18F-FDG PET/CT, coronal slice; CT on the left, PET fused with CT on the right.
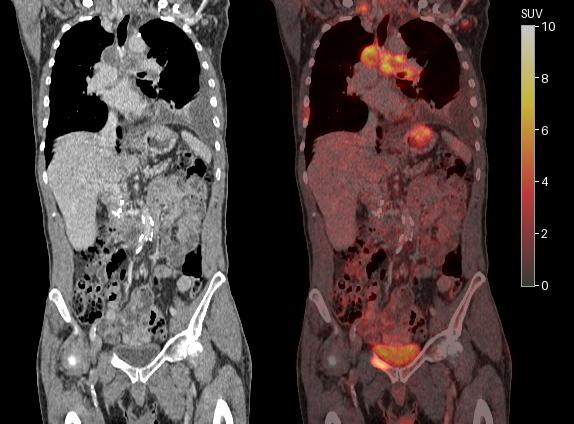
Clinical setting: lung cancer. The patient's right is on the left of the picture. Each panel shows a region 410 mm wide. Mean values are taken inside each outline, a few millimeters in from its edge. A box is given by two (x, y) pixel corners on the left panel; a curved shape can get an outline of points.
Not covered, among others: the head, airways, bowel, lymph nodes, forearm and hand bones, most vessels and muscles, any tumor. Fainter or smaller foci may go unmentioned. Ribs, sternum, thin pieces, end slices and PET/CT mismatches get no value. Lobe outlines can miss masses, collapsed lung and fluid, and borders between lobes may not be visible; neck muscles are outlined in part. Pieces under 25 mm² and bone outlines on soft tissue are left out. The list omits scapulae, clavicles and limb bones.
The plane lies in the middle of the trunk.
The liver is at (48, 152)-(137, 249), mean SUV 1.4. The lower lobe of the left lung is at (137, 73)-(190, 108), mean SUV 0.8, below the liver. Lower lobe of the right lung (44, 99)-(107, 164) and (116, 128)-(120, 136): mean SUV 0.4, well below the liver. Middle lobe of the right lung, (49, 86)-(97, 110), mean SUV 0.4, well below the liver. Upper lobe of the left lung (140, 21)-(198, 97) and (137, 81)-(150, 87): mean SUV 0.4, well below the liver. Upper lobe of the right lung, (50, 17)-(113, 91), mean SUV 0.4, well below the liver. Pancreas (109, 189)-(123, 209) and (147, 159)-(168, 173): mean SUV 1.2, similar to the liver. Spleen, outline (180, 131) (187, 131) (202, 143) (209, 150) (211, 158) (207, 162) (197, 151) (189, 147) (182, 140), mean SUV 1.3, similar to the liver. The stomach with its contents is at (129, 126)-(176, 155), mean SUV 2.7; within 1 cm of its outline or inside it: SUV up to 5.5 here. Left atrium, (104, 83)-(142, 113), mean SUV 1.2, similar to the liver. Right atrium at (109, 113)-(113, 117). Aorta (141, 206)-(152, 237) and (129, 39)-(146, 52): mean SUV 1.1, below the liver. Left iliac or femoral artery: (169, 306)-(175, 314). Right iliac or femoral artery: (90, 323)-(96, 339) and (133, 240)-(142, 254). Left iliac or femoral vein: (169, 315)-(176, 331). The right iliac or femoral vein is at (94, 334)-(101, 350). The IVC is at (99, 114)-(115, 172), mean SUV 1.3, similar to the liver. The portal or splenic vein is at (93, 182)-(118, 190) and (144, 169)-(148, 175). Pulmonary artery (90, 66)-(115, 89) and (138, 64)-(147, 68): mean SUV 1.0, below the liver. The left gluteus medius is at (215, 291)-(237, 340), mean SUV 0.7. Left gluteus minimus (206, 295)-(223, 346): mean SUV 0.6. The right gluteus minimus is at (54, 310)-(58, 320). Left iliopsoas muscle outline (206, 285) (207, 290) (186, 325) (181, 329) (177, 329) (175, 296) (178, 296) (184, 304) (189, 304) and (196, 355)-(212, 382): mean SUV 0.7. The right iliopsoas muscle is at (71, 319)-(89, 374), mean SUV 0.7. The left pelvic bone is at outline (216, 272) (221, 272) (224, 280) (210, 296) (201, 321) (200, 333) (187, 343) (186, 355) (173, 361) (166, 359) (150, 373) (145, 382) (141, 382) (140, 368) (151, 362) (167, 341) (171, 340) (179, 332) (188, 329) (190, 321) (202, 303), mean SUV 1.0. Right pelvic bone, (49, 289)-(68, 322) and outline (113, 353) (129, 366) (136, 368) (137, 380) (132, 382) (132, 379) (129, 378) (125, 370) (113, 365), mean SUV 1.0 outside the focus. Right ribs: (79, 17)-(90, 20) and (62, 24)-(68, 31) and (54, 41)-(59, 48) and (49, 58)-(53, 67) and (45, 77)-(50, 83) and (43, 96)-(48, 106) and (43, 118)-(47, 127) and (40, 143)-(43, 149) and (43, 171)-(45, 181). The left ribs are at (161, 17)-(173, 22) and (183, 26)-(190, 31) and (196, 43)-(200, 50) and (202, 62)-(207, 68) and (208, 79)-(214, 87) and (210, 98)-(215, 106) and (213, 116)-(218, 127) and (215, 143)-(219, 149) and (216, 167)-(219, 179).
Increased uptake in the chest, near the midline, next to the upper lobe of the right lung and the pulmonary artery covers (99, 41)-(160, 80) (SUV up to 7.4 here). There is a focus of increased uptake in the right pelvic bone (SUV up to 6.1 here), at (113, 358)-(126, 369). There is a focus of increased uptake in the lower neck, right of the midline (SUV up to 5.3 here), at (98, 2)-(107, 12). There is a focus of increased uptake at the level of the lower neck or upper chest, 13 cm left of the midline (SUV up to 3.2 here), at (203, 23)-(207, 25). Focal uptake in the chest, right of the midline, next to a right rib and the middle lobe of the right lung, at (46, 107)-(47, 112): SUV up to 2.7 here. Focal uptake in the chest, right of the midline, next to the lower lobe of the right lung and a right rib, at (44, 116)-(47, 119): SUV up to 2.7 here.
Further areas of uptake in the abdomen or pelvis: (115, 345)-(156, 363); SUV up to 6.0 here.